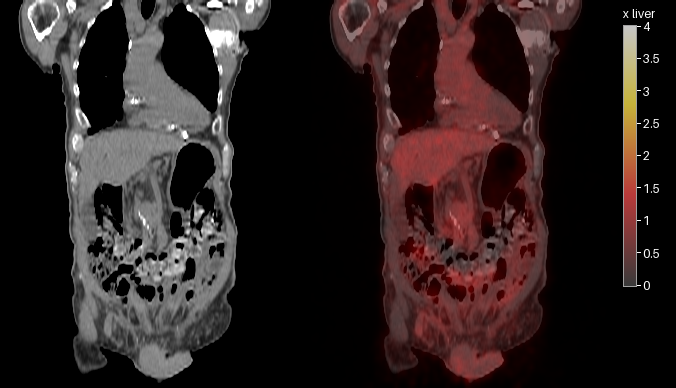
18F-FDG PET/CT, coronal slice; CT on the left, PET fused with CT on the right.
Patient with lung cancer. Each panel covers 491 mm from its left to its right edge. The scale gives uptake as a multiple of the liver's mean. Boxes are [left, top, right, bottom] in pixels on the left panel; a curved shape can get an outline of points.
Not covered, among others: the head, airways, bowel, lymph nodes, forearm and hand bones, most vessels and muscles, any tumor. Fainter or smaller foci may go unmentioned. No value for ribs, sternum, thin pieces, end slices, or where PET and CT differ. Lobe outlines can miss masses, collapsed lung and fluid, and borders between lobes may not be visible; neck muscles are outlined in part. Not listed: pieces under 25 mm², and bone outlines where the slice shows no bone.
The plane lies in the front part of the trunk.
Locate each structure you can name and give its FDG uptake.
[{"structure": "gallbladder", "location": "[81, 197, 93, 218]"}, {"structure": "liver", "location": "[80, 131, 184, 196]", "uptake": "here 0.9 times the whole liver's mean"}, {"structure": "right middle lobe", "location": "[80, 88, 124, 134]", "uptake": "mean uptake 0.2 times the liver's"}, {"structure": "left upper lobe", "location": "[161, 6, 218, 112]", "uptake": "mean uptake 0.2 times the liver's"}, {"structure": "right upper lobe", "location": "[77, 0, 126, 93]", "uptake": "mean uptake 0.2 times the liver's"}, {"structure": "stomach", "location": "[170, 141, 216, 193]", "uptake": "mean uptake 0.3 times the liver's"}, {"structure": "myocardium", "location": "[172, 94, 209, 130]"}, {"structure": "right atrium", "location": "[122, 91, 137, 112]", "uptake": "mean uptake 0.6 times the liver's"}, {"structure": "left ventricle", "location": "[185, 103, 205, 124]", "uptake": "mean uptake 0.5 times the liver's"}, {"structure": "right ventricle", "location": "[136, 81, 190, 134]", "uptake": "mean uptake 0.7 times the liver's"}, {"structure": "aorta", "location": "[124, 31, 163, 96] and [139, 200, 151, 227]", "uptake": "mean uptake 0.8 times the liver's"}, {"structure": "right external iliac or femoral artery", "location": "[104, 316, 110, 334]"}, {"structure": "pulmonary artery", "location": "[150, 66, 170, 87]", "uptake": "mean uptake 0.8 times the liver's"}, {"structure": "right iliopsoas", "location": "[86, 304, 96, 318]"}, {"structure": "left humerus", "location": "[245, 0, 261, 12]"}, {"structure": "right humerus", "location": "[28, 0, 58, 40]", "uptake": "mean uptake 0.3 times the liver's"}, {"structure": "left scapula", "location": "[229, 0, 236, 2]"}, {"structure": "right scapula", "location": "[67, 0, 74, 12]"}, {"structure": "right ribs", "location": "[102, 0, 110, 12] and [88, 19, 94, 27] and [80, 41, 84, 46] and [73, 59, 77, 68] and [74, 84, 78, 96] and [76, 110, 89, 127] and [73, 135, 78, 146]"}, {"structure": "left ribs", "location": "[187, 6, 197, 15] and [205, 28, 209, 33] and [213, 50, 217, 55] and [218, 66, 221, 74] and [218, 91, 221, 105] and [212, 119, 220, 134]"}]